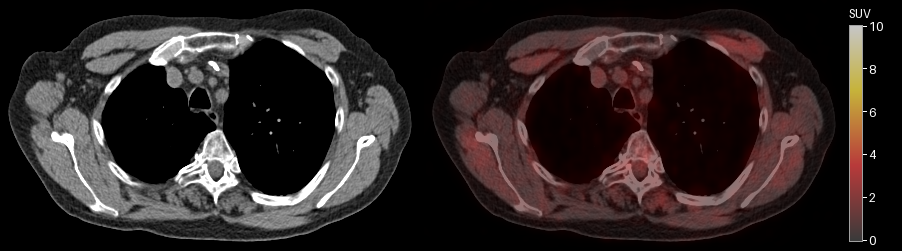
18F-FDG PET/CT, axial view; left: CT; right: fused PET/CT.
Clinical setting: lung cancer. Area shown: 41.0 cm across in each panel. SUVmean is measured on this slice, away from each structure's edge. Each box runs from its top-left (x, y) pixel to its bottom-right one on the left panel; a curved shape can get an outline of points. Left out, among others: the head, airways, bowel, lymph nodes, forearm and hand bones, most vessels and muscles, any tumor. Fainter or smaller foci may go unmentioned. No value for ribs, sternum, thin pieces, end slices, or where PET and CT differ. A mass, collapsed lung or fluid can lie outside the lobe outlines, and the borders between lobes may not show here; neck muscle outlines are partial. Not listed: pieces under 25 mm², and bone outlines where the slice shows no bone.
Thoracic level.
Structures:
- Left lower lobe: (247, 176) to (291, 193)
- Left upper lobe: (224, 40) to (334, 190); SUVmean about 0.4
- Right upper lobe: (103, 67) to (214, 181); SUVmean about 0.4
- Left deep back muscles: (220, 190) to (251, 213); SUVmean about 1.4
- Right deep back muscles: (170, 185) to (209, 212); SUVmean about 0.8
- Left scapula: outline (368, 135) (373, 136) (374, 139) (359, 151) (358, 159) (347, 178) (318, 206) (323, 196) (337, 186) (352, 166) (356, 158) (359, 138)
- Right scapula: outline (54, 131) (69, 133) (73, 137) (73, 151) (80, 174) (99, 200) (116, 213) (97, 210) (91, 206) (93, 196) (79, 177) (69, 149) (53, 140) (51, 135)
- Sternum: (181, 32) to (239, 52)
- Vertebrae (parts of two levels): (200, 130) to (233, 161) and outline (224, 163) (237, 183) (221, 190) (216, 201) (214, 194) (199, 181) (185, 186) (178, 183) (181, 177) (203, 165) (211, 179) (217, 182) (224, 175); SUVmean about 1.4
- Right ribs: (149, 43) to (170, 64) and (106, 77) to (120, 93) and (93, 122) to (103, 144) and (176, 155) to (200, 178) and (109, 162) to (139, 184)
- Left ribs: (284, 42) to (303, 55) and (326, 68) to (337, 84) and (335, 110) to (342, 132) and (232, 158) to (239, 172) and outline (326, 163) (325, 172) (316, 186) (297, 203) (266, 204) (256, 201) (252, 196) (253, 193) (275, 197) (297, 196)